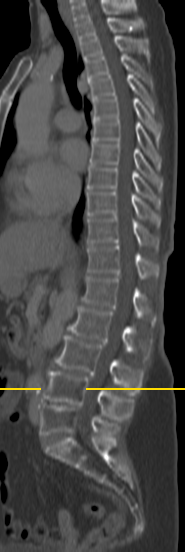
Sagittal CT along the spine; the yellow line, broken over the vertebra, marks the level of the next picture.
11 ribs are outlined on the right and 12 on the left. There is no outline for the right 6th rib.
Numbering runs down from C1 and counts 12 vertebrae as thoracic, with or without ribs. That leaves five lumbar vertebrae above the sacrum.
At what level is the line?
The slice is at L4.
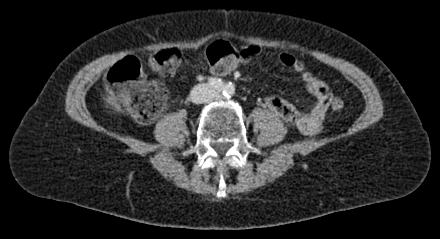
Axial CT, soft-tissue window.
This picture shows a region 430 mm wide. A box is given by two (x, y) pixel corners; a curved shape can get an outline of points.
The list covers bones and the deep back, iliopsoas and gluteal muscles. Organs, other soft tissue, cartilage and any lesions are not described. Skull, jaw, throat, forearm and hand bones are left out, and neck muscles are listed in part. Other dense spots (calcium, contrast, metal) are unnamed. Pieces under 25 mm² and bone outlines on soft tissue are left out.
| Structure | Location |
|---|---|
| part of L3 | (217, 177)-(225, 196) and (228, 157)-(241, 165) and (203, 158)-(213, 167) |
| L4 vertebra | (183, 102)-(258, 164) |
| left deep back muscles | (229, 152)-(288, 193) |
| right deep back muscles | (154, 157)-(216, 193) |
| left psoas | (252, 108)-(284, 144) |
| right psoas | (156, 111)-(188, 145) |